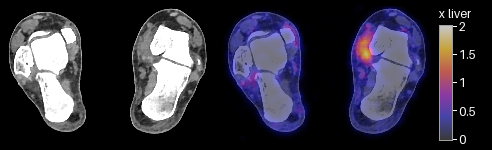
FDG PET/CT, transverse slice; CT on the left, PET fused with CT on the right.
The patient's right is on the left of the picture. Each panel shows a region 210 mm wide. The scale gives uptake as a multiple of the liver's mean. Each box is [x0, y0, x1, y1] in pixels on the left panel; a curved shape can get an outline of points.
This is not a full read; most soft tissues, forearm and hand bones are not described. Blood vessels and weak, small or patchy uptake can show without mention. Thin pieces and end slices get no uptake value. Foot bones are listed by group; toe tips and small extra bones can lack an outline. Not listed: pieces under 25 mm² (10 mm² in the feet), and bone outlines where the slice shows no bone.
Ankle or foot level.
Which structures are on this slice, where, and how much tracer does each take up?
Right fibula [14, 46, 34, 76]: about 0.2 x liver. Right tibia at [58, 28, 76, 45] and [31, 31, 42, 39]. Left tarsal bones [143, 26, 192, 119]: about 0.1 x liver. Right tarsal bones [29, 31, 74, 122]: about 0.1 x liver.
There is a focus of increased uptake in the left ankle or foot, next to the left tarsal bones (up to 1.8 x liver), at [137, 32, 153, 63]. A blood vessel, other physiologic uptake, inflammation or a lesion can look like this.